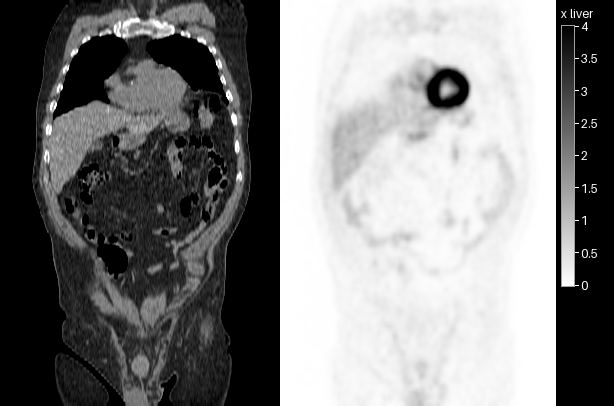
PET/CT with FDG, coronal reformat; CT on the left, PET in inverted gray scale on the right.
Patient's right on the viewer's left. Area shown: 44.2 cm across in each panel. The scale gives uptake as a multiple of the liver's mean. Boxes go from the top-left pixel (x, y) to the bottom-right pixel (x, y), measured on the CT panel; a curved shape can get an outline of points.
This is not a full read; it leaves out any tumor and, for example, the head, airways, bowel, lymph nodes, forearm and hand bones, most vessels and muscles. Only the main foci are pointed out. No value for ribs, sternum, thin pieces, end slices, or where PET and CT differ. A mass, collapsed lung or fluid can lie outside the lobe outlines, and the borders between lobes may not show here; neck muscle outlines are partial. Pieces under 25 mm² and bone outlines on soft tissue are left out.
The plane lies in the middle of the trunk.
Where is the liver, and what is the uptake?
Outline (94, 100) (99, 100) (100, 103) (105, 103) (106, 106) (112, 106) (113, 109) (123, 109) (124, 112) (129, 112) (130, 116) (162, 116) (163, 112) (166, 112) (166, 115) (148, 133) (130, 133) (127, 127) (118, 127) (117, 130) (111, 130) (110, 133) (105, 133) (104, 136) (97, 136) (96, 140) (92, 141) (89, 149) (86, 150) (75, 174) (65, 181) (59, 193) (55, 193) (51, 183) (50, 171) (50, 141) (54, 119) (63, 116) (64, 112) (69, 112) (70, 109) (77, 109) (78, 106) (87, 106) (88, 103) (93, 103); mean uptake on this slice 1.0 times the whole liver's mean.
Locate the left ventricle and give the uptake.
At (153, 75) to (179, 105); mean uptake 2.6 times the liver's.
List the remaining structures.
Pancreas: (134, 150) to (140, 158)
Sternum: (124, 19) to (159, 36)
Right middle lobe: (53, 72) to (110, 115); mean uptake 0.2 times the liver's
Right ventricle: (124, 62) to (154, 111); mean uptake 1.0 times the liver's
Right upper lobe: (67, 34) to (126, 74); mean uptake 0.2 times the liver's
Myocardium: (143, 69) to (186, 111); over 4 x liver, where the scale ends
Right atrium: (104, 72) to (125, 105); mean uptake 0.8 times the liver's
Gallbladder: (91, 141) to (102, 149)
Left ribs: (182, 31) to (189, 36) and (198, 37) to (205, 43) and (209, 47) to (215, 52) and (216, 59) to (221, 68) and (220, 75) to (224, 83) and (226, 91) to (231, 102) and (231, 112) to (236, 124) and (235, 141) to (238, 152) and (237, 172) to (241, 177)
Left upper lobe: (148, 34) to (223, 93); mean uptake 0.2 times the liver's
Right ribs: (83, 37) to (89, 43) and (71, 50) to (77, 55) and (64, 66) to (68, 74) and (57, 84) to (61, 93) and (51, 103) to (55, 111) and (46, 125) to (50, 133) and (45, 150) to (48, 161)
Stomach: (164, 109) to (189, 133) and (122, 134) to (145, 149); mean uptake 0.7 times the liver's